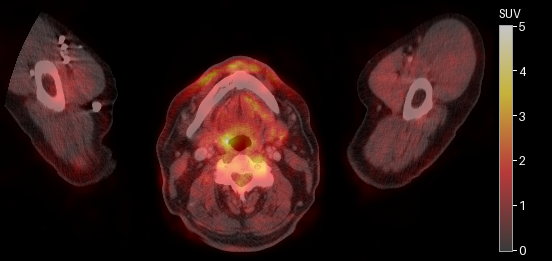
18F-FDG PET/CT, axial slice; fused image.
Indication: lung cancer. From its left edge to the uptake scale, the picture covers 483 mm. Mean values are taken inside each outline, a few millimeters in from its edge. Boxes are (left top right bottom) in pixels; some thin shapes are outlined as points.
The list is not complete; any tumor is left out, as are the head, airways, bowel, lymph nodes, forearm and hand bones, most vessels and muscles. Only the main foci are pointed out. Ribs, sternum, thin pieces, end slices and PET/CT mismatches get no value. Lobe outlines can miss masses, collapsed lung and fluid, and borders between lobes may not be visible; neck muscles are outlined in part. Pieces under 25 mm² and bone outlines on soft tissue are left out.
Level of the upper cervical spine.
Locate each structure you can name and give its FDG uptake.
Left humerus, (403 77 431 120), SUVmean about 0.6. Right humerus (31 59 65 111): SUVmean about 0.9. Cervical vertebra (215 155 273 199): SUVmean about 2.1.
A focus of increased uptake lies at the level of the upper neck, right of the midline, in front of the spine, at (220 132 236 150); peak SUV 4.6 in this picture. There is a focus of increased uptake at the level of the upper neck, left of the midline, next to the spine (peak SUV 3.4 in this picture), at (251 157 264 170). Focal uptake at the level of the upper neck, over 4 cm in front of the spine, right of the midline, at (201 72 215 83): peak SUV 3.3 in this picture. At the edge of a vertebra, degenerative change or muscle can take up FDG; infection, inflammation or a tumor can look the same.